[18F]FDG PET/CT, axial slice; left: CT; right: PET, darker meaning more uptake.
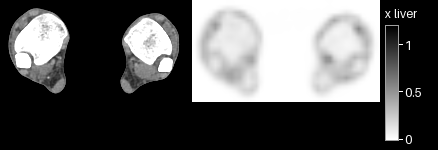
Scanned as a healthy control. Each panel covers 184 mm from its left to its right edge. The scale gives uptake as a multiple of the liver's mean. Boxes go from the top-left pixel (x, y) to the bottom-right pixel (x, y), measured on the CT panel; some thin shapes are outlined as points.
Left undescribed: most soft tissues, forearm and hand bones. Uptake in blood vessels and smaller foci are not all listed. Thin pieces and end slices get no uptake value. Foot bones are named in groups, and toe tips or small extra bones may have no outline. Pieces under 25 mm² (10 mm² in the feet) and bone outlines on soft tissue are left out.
Lower legs.
Structures:
- Left fibula: (158, 57) to (172, 71)
- Right fibula: (15, 52) to (31, 68); mean uptake 0.2 times the liver's
- Left tibia: (125, 18) to (171, 64); mean uptake 0.1 times the liver's
- Right tibia: (15, 14) to (66, 64); mean uptake 0.1 times the liver's